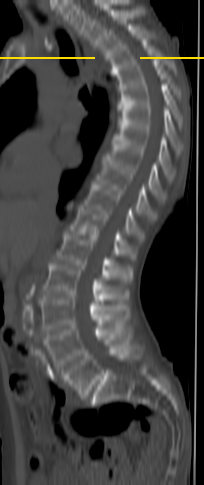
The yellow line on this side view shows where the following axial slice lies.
Level: T4.
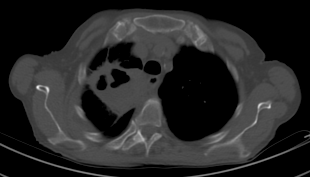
CT, axial slice, bone window.
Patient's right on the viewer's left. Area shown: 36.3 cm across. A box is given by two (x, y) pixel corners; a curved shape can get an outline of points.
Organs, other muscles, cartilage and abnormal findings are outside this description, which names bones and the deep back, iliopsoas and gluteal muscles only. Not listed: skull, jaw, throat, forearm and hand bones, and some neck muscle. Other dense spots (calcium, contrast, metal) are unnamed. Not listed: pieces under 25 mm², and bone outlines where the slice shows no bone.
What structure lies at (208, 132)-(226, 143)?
Left 4th rib.
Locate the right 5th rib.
At (109, 124)-(133, 148).
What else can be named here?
Left deep back muscles: (152, 140)-(172, 155)
Left 1st rib: (198, 42)-(212, 51)
Right 1st rib: (104, 35)-(116, 46)
Right 3rd rib: (75, 106)-(83, 118)
Right deep back muscles: (122, 144)-(144, 155)
Left scapula: outline (263, 101) (270, 101) (270, 107) (261, 109) (256, 122) (241, 136) (241, 142) (249, 152) (246, 156) (241, 156) (233, 144) (215, 147) (205, 153) (214, 143) (225, 142) (250, 125) (255, 118) (257, 105)
T4 vertebra: (136, 101)-(160, 127) and (142, 135)-(160, 155)
Right 4th rib: (86, 133)-(99, 141)
Right 2nd rib: (78, 66)-(85, 84)
Left 2nd rib: (228, 62)-(238, 81)
Left 3rd rib: (235, 104)-(241, 116)
Part of T5: (122, 129)-(143, 150) and (151, 133)-(159, 137)
Sternum: (134, 14)-(184, 33)
Right scapula: outline (39, 84) (49, 88) (46, 105) (61, 129) (69, 137) (81, 139) (85, 143) (84, 147) (70, 140) (56, 143) (49, 141) (56, 134) (57, 127) (45, 107) (45, 94) (36, 87)